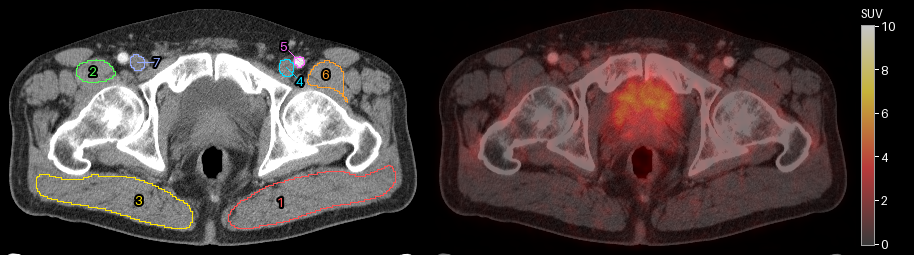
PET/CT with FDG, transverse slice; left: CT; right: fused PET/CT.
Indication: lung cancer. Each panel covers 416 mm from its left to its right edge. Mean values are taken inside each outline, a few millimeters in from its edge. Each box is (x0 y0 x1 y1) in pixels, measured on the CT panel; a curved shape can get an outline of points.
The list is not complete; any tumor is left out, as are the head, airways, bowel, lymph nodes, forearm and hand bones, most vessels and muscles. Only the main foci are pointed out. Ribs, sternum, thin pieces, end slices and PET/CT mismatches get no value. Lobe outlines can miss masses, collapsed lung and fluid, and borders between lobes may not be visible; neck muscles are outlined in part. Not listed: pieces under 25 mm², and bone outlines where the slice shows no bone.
Pelvic level.
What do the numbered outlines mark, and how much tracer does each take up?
1: left gluteus maximus, SUVmean 0.6
2: right iliopsoas, SUVmean 0.5
3: right gluteus maximus, SUVmean 0.5
4: left femoral vein
5: left femoral artery
6: left iliopsoas, SUVmean 0.7
7: right femoral vein
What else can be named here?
Urinary bladder: (184 81 245 118); peak SUV 5.9 in this picture
Right femoral artery: (117 52 127 62)
Left hip bone: outline 219,54 246,60 271,79 289,86 290,90 279,105 278,115 283,116 287,130 294,137 315,146 316,151 259,175 260,165 270,147 270,96 266,90 248,93 232,81 216,79 214,62; SUVmean 1.2
Right hip bone: outline 197,52 209,54 212,68 209,75 197,78 181,91 171,90 167,85 156,88 156,136 164,163 163,170 156,170 120,150 117,142 135,131 150,113 139,85 149,82 180,56; SUVmean 1.2
Left femur: (282 90 381 171); SUVmean 0.7
Right femur: (47 85 143 175); SUVmean 0.6